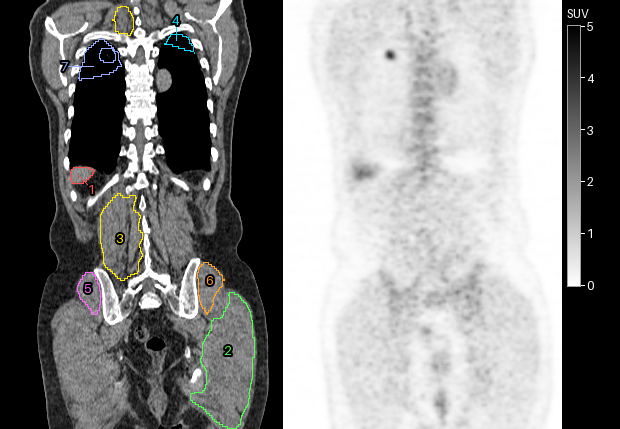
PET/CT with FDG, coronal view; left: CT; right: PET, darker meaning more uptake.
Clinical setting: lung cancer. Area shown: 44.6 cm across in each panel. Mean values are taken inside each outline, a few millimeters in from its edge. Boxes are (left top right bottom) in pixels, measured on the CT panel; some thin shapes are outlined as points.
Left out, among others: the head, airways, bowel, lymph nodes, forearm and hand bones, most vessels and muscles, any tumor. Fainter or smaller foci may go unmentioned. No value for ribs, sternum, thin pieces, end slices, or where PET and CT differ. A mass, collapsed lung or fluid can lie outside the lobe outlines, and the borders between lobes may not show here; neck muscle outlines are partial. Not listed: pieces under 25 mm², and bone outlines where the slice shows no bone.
The plane lies in the back part of the trunk.
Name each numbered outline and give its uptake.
1: liver, SUVmean 2.3
2: left gluteus maximus, SUVmean 0.6
3: right deep back muscles, SUVmean 0.8
4: left upper lobe
5: right gluteus medius, SUVmean 0.7
6: left gluteus medius, SUVmean 0.7
7: right upper lobe, SUVmean 0.4, well below the liver
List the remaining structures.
Left lower lobe: (157 45 210 171); SUVmean 0.4, well below the liver
Right lower lobe: (68 66 124 171); SUVmean 0.5, well below the liver
Aorta: (156 67 172 93); SUVmean 1.3, below the liver
Left deep back muscles: (147 178 191 265) and (141 0 160 31); SUVmean 0.8
Right gluteus maximus: (51 300 124 428); SUVmean 0.6
Left ilium: (179 257 199 317); SUVmean 1.5
Left ischium: (190 367 200 383)
Left hip bone: (185 347 189 357)
Right ilium: (94 268 118 323); SUVmean 1.4
Sacrum: (155 283 180 316) and outline 139,285 141,286 134,292 128,305 128,314 120,319 117,303 122,301 124,290 129,287 135,290 and (139 292 160 306); SUVmean 1.3
Left scapula: outline 220,0 230,1 215,22 215,29 221,36 220,70 218,80 215,83 213,77 217,70 219,39 212,33 213,28 210,23 206,23 205,27 203,27 201,23 191,21 184,15 189,13 192,17 197,15 200,17 213,17 217,12; SUVmean 0.8
Right scapula: outline 47,17 51,19 58,33 62,36 67,35 65,32 79,30 81,21 86,22 83,35 75,38 67,38 65,36 62,39 63,61 61,74 66,79 65,85 62,83 59,72 62,61 60,43 56,36 49,33 45,25; SUVmean 0.7
Vertebrae (parts of 17 levels): (134 7 138 14) and (135 17 140 25) and (133 28 144 38) and (118 32 158 48) and (145 47 151 65) and (128 49 135 57) and (131 64 148 80) and (129 81 149 95) and (129 96 150 111) and (129 112 151 126) and (129 127 134 140) and (145 127 150 140) and (128 144 136 171) and (143 144 153 169) and (149 161 158 173) and (124 163 133 179) and (131 174 147 190) and (152 184 156 190) and (126 185 130 194) and (139 195 144 209) and (142 215 148 231) and (143 234 148 248) and (145 251 150 267) and outline 147,268 155,274 167,274 165,282 162,284 157,278 147,274 132,286 129,279 142,274; SUVmean 1.6
Right ribs: (83 32 117 42) and (119 47 125 55) and (76 49 84 57) and (125 60 130 70) and (71 66 78 76) and (126 79 128 87) and (69 84 73 95) and (126 94 128 100) and (68 107 72 117) and (126 109 129 119) and (123 126 127 136) and (65 129 70 141) and (120 146 124 154) and (64 157 68 168) and (107 176 116 186) and (71 191 74 199) and (87 199 92 205)
Left ribs: (160 24 193 36) and (192 39 201 50) and (153 47 158 57) and (201 58 207 70) and (150 60 153 70) and (150 77 152 83) and (205 79 210 89) and (207 99 211 111) and (151 109 155 115) and (210 124 215 136) and (151 126 156 136) and (156 144 163 153) and (212 148 216 160) and (204 180 209 190) and (173 180 186 190)
There is a focus of increased uptake in the right lung field, in or next to the right upper lobe (peak SUV 4.0 in this picture), at (104 52 109 57).